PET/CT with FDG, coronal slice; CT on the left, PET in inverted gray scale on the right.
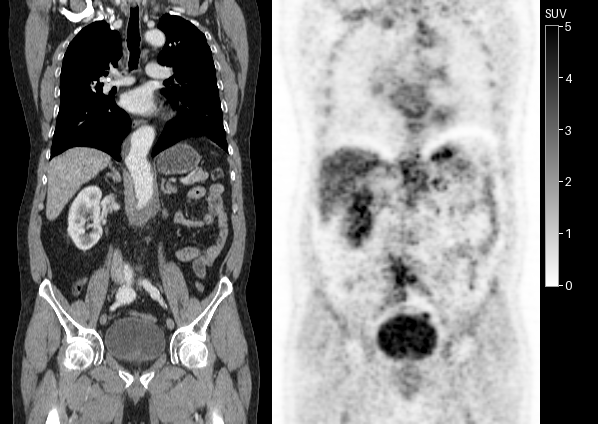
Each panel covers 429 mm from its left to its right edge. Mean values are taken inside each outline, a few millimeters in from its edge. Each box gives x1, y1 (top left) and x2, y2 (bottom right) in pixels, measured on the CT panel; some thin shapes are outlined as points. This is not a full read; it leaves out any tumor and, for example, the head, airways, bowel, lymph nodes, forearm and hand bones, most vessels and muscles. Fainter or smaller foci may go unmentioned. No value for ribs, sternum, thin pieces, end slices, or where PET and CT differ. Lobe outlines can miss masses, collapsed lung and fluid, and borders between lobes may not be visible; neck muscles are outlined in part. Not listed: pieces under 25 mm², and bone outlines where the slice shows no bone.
The plane lies in the middle of the trunk.
Left adrenal gland at x1=161 y1=178 x2=175 y2=194. Right adrenal gland: x1=106 y1=163 x2=119 y2=183. The urinary bladder is at x1=105 y1=321 x2=164 y2=359, peak above SUV 5, the top of the scale. Right kidney x1=68 y1=186 x2=102 y2=250: SUVmean 3.2. Liver x1=46 y1=148 x2=110 y2=220: SUVmean 3.1. Left lower lobe, x1=151 y1=96 x2=227 y2=155, SUVmean 0.5. Right lower lobe x1=51 y1=98 x2=130 y2=160: SUVmean 0.6. Right middle lobe x1=60 y1=81 x2=108 y2=106: SUVmean 0.6. The left upper lobe is at x1=158 y1=13 x2=217 y2=98, SUVmean 0.7. Right upper lobe, x1=60 y1=21 x2=120 y2=83, SUVmean 0.6. Pancreas x1=186 y1=171 x2=208 y2=183: SUVmean 1.7. The stomach is at x1=156 y1=143 x2=199 y2=173, SUVmean 2.6; within 1 cm of its outline or inside it: peak above SUV 5, the top of the scale. The left thyroid lobe is at x1=142 y1=0 x2=145 y2=5. Right thyroid lobe at x1=121 y1=0 x2=125 y2=8. The left atrium is at x1=120 y1=86 x2=154 y2=115, SUVmean 2.6. The aorta is at x1=125 y1=126 x2=159 y2=222 and x1=143 y1=30 x2=163 y2=44, SUVmean 2.4. Left iliac artery, outline 143,278 156,287 166,306 165,309 162,307 158,299 150,295 146,283 142,280, SUVmean 2.3. Right iliac artery at x1=110 y1=298 x2=124 y2=310 and x1=125 y1=274 x2=132 y2=294. The left external iliac vein is at x1=166 y1=317 x2=173 y2=329. Right iliac vein at x1=100 y1=313 x2=106 y2=324. Inferior vena cava, x1=111 y1=250 x2=121 y2=275, SUVmean 2.4. The portal and splenic vein is at x1=179 y1=178 x2=187 y2=183. Pulmonary artery, x1=147 y1=64 x2=169 y2=78 and x1=105 y1=73 x2=133 y2=89, SUVmean 2.0. Left gluteus medius, x1=220 y1=295 x2=241 y2=348, SUVmean 1.1. Right gluteus medius x1=24 y1=300 x2=45 y2=355: SUVmean 1.1. The left gluteus minimus is at x1=209 y1=304 x2=224 y2=352, SUVmean 1.2. Right gluteus minimus, x1=42 y1=300 x2=59 y2=350, SUVmean 1.2. Left iliopsoas, x1=162 y1=265 x2=217 y2=325 and x1=201 y1=373 x2=210 y2=391, SUVmean 1.0. Right iliopsoas x1=54 y1=270 x2=106 y2=327 and x1=62 y1=375 x2=72 y2=391: SUVmean 1.0. The left ilium and acetabulum are at outline 223,276 229,281 231,290 229,294 218,302 212,311 210,320 204,330 205,339 190,340 179,352 178,348 175,351 177,361 172,363 169,345 174,332 180,326 189,325 208,307 215,297, SUVmean 1.8. Left pubic bone, x1=140 y1=371 x2=153 y2=387, SUVmean 2.2. Right ilium and acetabulum, outline 44,280 48,280 56,301 70,318 84,328 92,328 102,340 103,355 97,365 94,363 95,355 93,354 92,357 84,346 68,342 66,330 61,324 56,311 42,295 38,294 40,283, SUVmean 1.6. Right pubic bone x1=118 y1=370 x2=132 y2=385: SUVmean 1.9. Left femur x1=179 y1=340 x2=207 y2=367 and x1=212 y1=409 x2=223 y2=423: SUVmean 0.9. Right femur, x1=63 y1=341 x2=92 y2=369 and x1=45 y1=407 x2=59 y2=423, SUVmean 0.9. Right ribs at x1=94 y1=15 x2=102 y2=20 and x1=74 y1=28 x2=80 y2=33 and x1=63 y1=41 x2=67 y2=46 and x1=58 y1=54 x2=63 y2=59 and x1=56 y1=68 x2=60 y2=76 and x1=54 y1=88 x2=58 y2=97 and x1=54 y1=105 x2=57 y2=115 and x1=49 y1=126 x2=53 y2=136 and x1=46 y1=150 x2=48 y2=158 and x1=42 y1=176 x2=45 y2=183. Left ribs: x1=170 y1=11 x2=179 y2=16 and x1=190 y1=21 x2=197 y2=25 and x1=205 y1=32 x2=210 y2=38 and x1=211 y1=45 x2=215 y2=52 and x1=214 y1=62 x2=219 y2=70 and x1=217 y1=81 x2=222 y2=89 and x1=221 y1=101 x2=226 y2=112 and x1=223 y1=122 x2=228 y2=132 and x1=228 y1=146 x2=231 y2=155 and x1=231 y1=171 x2=234 y2=181.
Increased uptake in or close to the right kidney lies at x1=81 y1=201 x2=93 y2=217, x1=83 y1=227 x2=94 y2=237 and x1=95 y1=197 x2=98 y2=198; brightest of these: peak above SUV 5, the top of the scale.
A focus of increased uptake lies at the edge of the right iliac artery, at x1=124 y1=266 x2=133 y2=284; peak above SUV 5, the top of the scale.
There is increased uptake at x1=135 y1=278 x2=142 y2=280 and x1=152 y1=315 x2=155 y2=316 (highest among them: peak above SUV 5, the top of the scale).